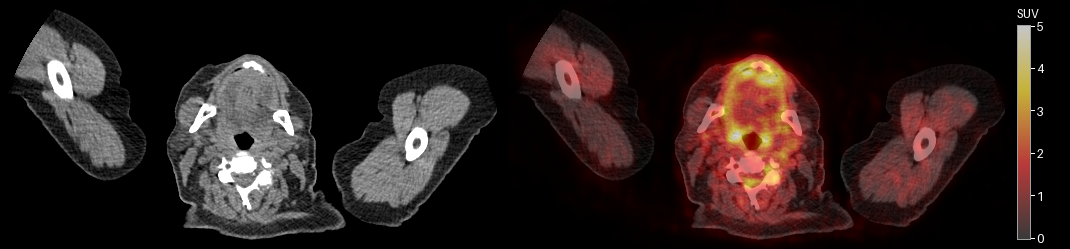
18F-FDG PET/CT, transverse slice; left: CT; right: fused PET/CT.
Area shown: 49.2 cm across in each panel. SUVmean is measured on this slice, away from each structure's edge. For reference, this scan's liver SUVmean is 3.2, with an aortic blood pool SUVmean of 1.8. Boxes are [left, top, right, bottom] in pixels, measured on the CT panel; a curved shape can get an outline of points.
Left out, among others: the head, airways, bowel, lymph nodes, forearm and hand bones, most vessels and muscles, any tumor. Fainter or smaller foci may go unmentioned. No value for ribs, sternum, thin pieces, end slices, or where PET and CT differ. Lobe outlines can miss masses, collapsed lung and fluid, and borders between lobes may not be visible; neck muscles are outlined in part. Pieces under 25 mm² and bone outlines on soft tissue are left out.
Level of the middle cervical spine.
Structures:
Left humerus: [405, 126, 427, 160]; mean SUV 1.0
Right humerus: [48, 59, 71, 98]; mean SUV 1.0
Cervical vertebrae (parts of two levels): [218, 156, 254, 181] and [262, 159, 270, 166] and outline 265,170 270,172 268,176 270,181 265,183 258,181 256,188 252,188 247,193 248,205 250,206 248,208 243,203 242,195 238,191 237,186 247,189 and [225, 173, 231, 180]; mean SUV 1.6
A focus of increased uptake lies at the level of the middle of the neck, right of the midline, in front of the spine, at [224, 131, 232, 139]; peak above the display maximum of SUV 5.